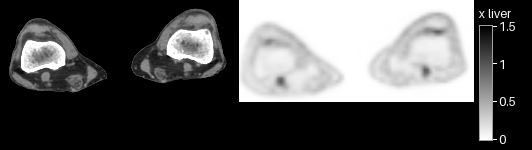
18F-FDG PET/CT, transverse slice; CT on the left, PET in inverted gray scale on the right.
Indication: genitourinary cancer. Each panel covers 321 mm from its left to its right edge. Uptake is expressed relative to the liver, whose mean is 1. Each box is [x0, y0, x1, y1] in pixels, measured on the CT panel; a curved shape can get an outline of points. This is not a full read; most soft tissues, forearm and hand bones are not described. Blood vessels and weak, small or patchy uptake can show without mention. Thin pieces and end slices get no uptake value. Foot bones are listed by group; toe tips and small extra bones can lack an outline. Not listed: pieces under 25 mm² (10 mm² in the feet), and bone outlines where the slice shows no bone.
The slice passes through the thighs.
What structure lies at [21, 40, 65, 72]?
Right femur, mean uptake 0.2 times the liver's.
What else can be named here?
Left femur: [166, 29, 213, 63]; mean uptake 0.2 times the liver's